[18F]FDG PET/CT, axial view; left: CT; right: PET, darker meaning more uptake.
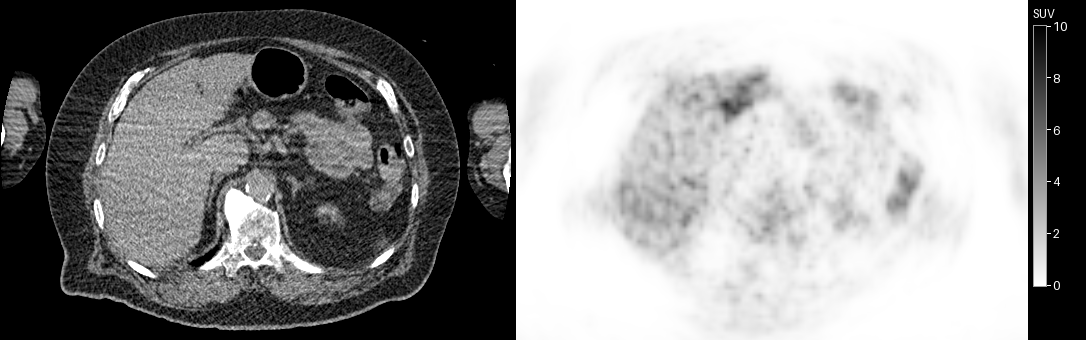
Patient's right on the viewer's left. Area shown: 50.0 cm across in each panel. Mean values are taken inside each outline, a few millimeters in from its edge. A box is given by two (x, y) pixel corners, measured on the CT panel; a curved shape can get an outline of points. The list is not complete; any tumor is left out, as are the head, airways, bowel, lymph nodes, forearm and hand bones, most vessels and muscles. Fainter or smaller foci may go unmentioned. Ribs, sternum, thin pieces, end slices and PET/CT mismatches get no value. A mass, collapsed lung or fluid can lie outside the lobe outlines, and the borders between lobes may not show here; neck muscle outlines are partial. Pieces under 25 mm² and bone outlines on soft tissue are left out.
Abdominal level.
Left adrenal at (286, 174)-(311, 196). Right adrenal: (206, 174)-(223, 209). Left kidney at (317, 203)-(342, 221). Liver (101, 53)-(253, 266): mean SUV 2.2 outside the foci. Lower lobe of the right lung at (194, 251)-(214, 266). Pancreas (251, 110)-(277, 129): mean SUV 0.8. Stomach with its contents (238, 46)-(307, 99): mean SUV 0.4; within 1 cm of its outline or inside it: SUV up to 5.8 here. Aorta (246, 170)-(274, 201): mean SUV 1.8. The IVC is at (214, 156)-(239, 173), mean SUV 1.2. The portal or splenic vein is at (197, 134)-(230, 150) and (272, 134)-(287, 153), mean SUV 1.2. The left paraspinal muscles are at (261, 268)-(339, 299), mean SUV 0.6. The right paraspinal muscles are at (164, 271)-(250, 303), mean SUV 0.8. The left humerus is at (503, 163)-(510, 183). Vertebra (224, 190)-(282, 275): mean SUV 2.1. Right ribs at (109, 87)-(128, 119) and (97, 143)-(103, 162) and (94, 199)-(102, 226) and (200, 245)-(229, 269) and (127, 260)-(153, 276). The left ribs are at (405, 136)-(413, 155) and (412, 183)-(417, 206) and outline (283, 245) (298, 259) (320, 268) (322, 272) (301, 269) (286, 259) (280, 251) and (372, 248)-(393, 266).
Focal uptake in the liver, at (200, 98)-(219, 121): SUV up to 8.1 here. Focal uptake in the lower chest or upper abdomen, left of the midline, at (384, 174)-(398, 194): SUV up to 5.3 here. A focus of increased uptake lies in the liver, at (166, 214)-(173, 226); SUV up to 4.8 here. There is a focus of increased uptake in the lower chest or upper abdomen, left of the midline (SUV up to 4.7 here), at (378, 197)-(389, 206).